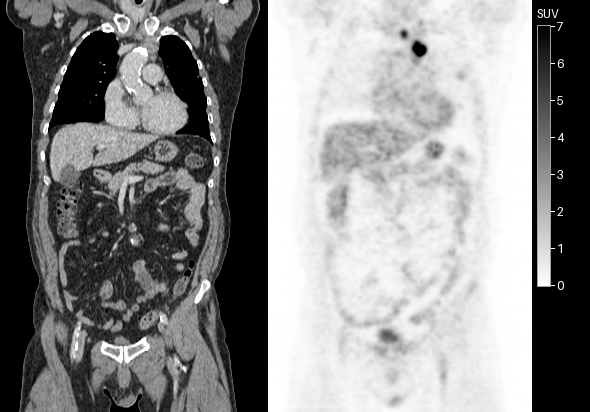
FDG PET/CT, coronal reformat; CT on the left, PET in inverted gray scale on the right.
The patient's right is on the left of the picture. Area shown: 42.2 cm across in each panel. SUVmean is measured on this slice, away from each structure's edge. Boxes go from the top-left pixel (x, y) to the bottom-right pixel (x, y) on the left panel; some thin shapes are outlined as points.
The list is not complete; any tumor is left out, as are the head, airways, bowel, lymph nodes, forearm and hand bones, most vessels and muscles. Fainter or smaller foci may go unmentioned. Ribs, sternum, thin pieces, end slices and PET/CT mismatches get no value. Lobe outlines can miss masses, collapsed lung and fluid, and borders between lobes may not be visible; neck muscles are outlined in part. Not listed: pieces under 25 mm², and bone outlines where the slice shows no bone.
The plane lies in the middle of the trunk.
[{"structure": "urinary bladder", "location": "(114, 335) to (128, 345)", "uptake": "peak SUV 4.5 in this picture"}, {"structure": "gallbladder", "location": "(59, 165) to (79, 184)", "uptake": "SUVmean 1.5"}, {"structure": "liver", "location": "(49, 124) to (156, 181)", "uptake": "SUVmean 2.2"}, {"structure": "left lower lobe", "location": "(177, 118) to (211, 143)", "uptake": "SUVmean 0.3"}, {"structure": "right lower lobe", "location": "(49, 112) to (100, 128)"}, {"structure": "right middle lobe", "location": "(52, 81) to (109, 119)", "uptake": "SUVmean 0.6"}, {"structure": "left upper lobe", "location": "(159, 36) to (206, 119)", "uptake": "SUVmean 0.6"}, {"structure": "right upper lobe", "location": "(63, 32) to (117, 81)", "uptake": "SUVmean 0.6"}, {"structure": "pancreas", "location": "outline (143, 159) (158, 163) (164, 168) (156, 173) (150, 173) (149, 171) (147, 173) (142, 169) (132, 169) (130, 175) (123, 176) (122, 183) (116, 192) (110, 194) (108, 184) (113, 174) (125, 169) (130, 163) (140, 163)", "uptake": "SUVmean 1.8"}, {"structure": "stomach", "location": "(154, 140) to (177, 160)"}, {"structure": "left thyroid lobe", "location": "(136, 7) to (143, 20)"}, {"structure": "right thyroid lobe", "location": "(121, 0) to (135, 18)", "uptake": "SUVmean 1.5"}, {"structure": "myocardium", "location": "outline (161, 90) (167, 90) (175, 94) (183, 101) (186, 107) (186, 121) (172, 134) (154, 134) (142, 128) (140, 124) (142, 118) (151, 127) (165, 129) (178, 121) (179, 109) (173, 99) (165, 96) (154, 96)", "uptake": "SUVmean 1.8"}, {"structure": "left atrium", "location": "(140, 107) to (146, 115)"}, {"structure": "right atrium", "location": "(105, 82) to (134, 126)", "uptake": "SUVmean 1.5"}, {"structure": "left ventricle", "location": "(143, 97) to (178, 128)", "uptake": "SUVmean 1.9"}, {"structure": "aorta", "location": "(120, 49) to (149, 100) and (132, 236) to (137, 242)", "uptake": "SUVmean 1.4"}, {"structure": "left iliac or femoral artery", "location": "(160, 313) to (167, 323)"}, {"structure": "right external iliac or femoral artery", "location": "(70, 322) to (79, 359)"}, {"structure": "left external iliac or femoral vein", "location": "(157, 320) to (163, 332)"}, {"structure": "right external iliac or femoral vein", "location": "(77, 330) to (86, 359)"}, {"structure": "portal and splenic vein", "location": "(123, 174) to (143, 183) and (96, 144) to (104, 149)"}, {"structure": "pulmonary artery", "location": "(141, 64) to (161, 83)", "uptake": "SUVmean 1.3"}, {"structure": "left iliopsoas", "location": "(166, 288) to (198, 359)", "uptake": "SUVmean 0.9"}, {"structure": "right iliopsoas", "location": "(53, 326) to (66, 342)"}, {"structure": "left pubic bone", "location": "(124, 337) to (149, 362)", "uptake": "SUVmean 1.9"}, {"structure": "left ilium", "location": "(195, 279) to (209, 302)"}, {"structure": "right pubic bone", "location": "(100, 341) to (122, 362)", "uptake": "SUVmean 2.0"}, {"structure": "left clavicle", "location": "(144, 17) to (158, 35)", "uptake": "SUVmean 1.7"}, {"structure": "right clavicle", "location": "(114, 15) to (128, 33)", "uptake": "SUVmean 1.5"}, {"structure": "left humerus", "location": "(219, 0) to (228, 3)"}, {"structure": "right ribs", "location": "(98, 22) to (112, 31) and (82, 32) to (88, 38) and (70, 49) to (75, 55) and (61, 66) to (65, 74) and (55, 86) to (59, 93) and (49, 103) to (53, 111) and (43, 124) to (48, 134) and (41, 150) to (44, 158) and (44, 174) to (47, 184)"}, {"structure": "left ribs", "location": "(160, 26) to (176, 35) and (185, 41) to (191, 50) and (197, 60) to (200, 68) and (202, 79) to (206, 85) and (206, 97) to (210, 104) and (208, 114) to (212, 123) and (210, 133) to (215, 141) and (215, 155) to (217, 164) and (208, 180) to (212, 186)"}]
There is a focus of increased uptake in the chest, left of the midline, next to the left upper lobe and the aorta (peak above SUV 7, the top of the scale), at (143, 39) to (158, 59). There is a focus of increased uptake in the chest, near the midline (peak SUV 6.4 in this picture), at (132, 30) to (139, 38).